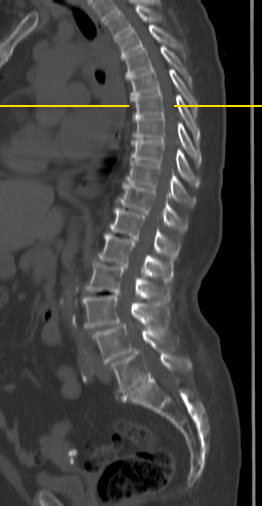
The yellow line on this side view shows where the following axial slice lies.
The line crosses the T7 vertebral body.
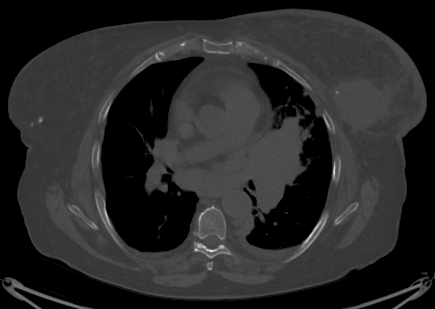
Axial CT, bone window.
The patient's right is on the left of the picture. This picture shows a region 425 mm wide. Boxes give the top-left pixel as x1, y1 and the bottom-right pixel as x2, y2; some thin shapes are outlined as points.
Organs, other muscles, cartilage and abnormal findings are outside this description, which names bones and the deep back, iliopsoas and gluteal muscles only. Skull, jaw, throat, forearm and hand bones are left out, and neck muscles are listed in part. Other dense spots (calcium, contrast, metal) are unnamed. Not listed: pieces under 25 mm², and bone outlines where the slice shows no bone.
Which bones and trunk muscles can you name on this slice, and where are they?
Anatomy:
- Part of T6: x1=207 y1=261 x2=212 y2=269
- T7: x1=198 y1=207 x2=225 y2=241 and x1=193 y1=244 x2=239 y2=261
- Left rib 4: x1=280 y1=65 x2=312 y2=91
- Left rib 5: x1=324 y1=114 x2=335 y2=134
- Left rib 6: x1=332 y1=159 x2=339 y2=185
- Left rib 7: outline 324,216 326,216 324,224 313,241 299,255 285,262 306,240
- Right rib 4: x1=129 y1=56 x2=158 y2=78
- Right rib 5: x1=98 y1=98 x2=109 y2=124
- Right rib 6: x1=92 y1=144 x2=98 y2=176
- Right rib 7: outline 97,194 103,201 109,223 125,250 107,230 96,204
- Sternum: x1=201 y1=39 x2=233 y2=54
- Left scapula: x1=335 y1=203 x2=357 y2=224
- Right scapula: x1=69 y1=205 x2=96 y2=228
- Left paraspinal muscles: x1=216 y1=257 x2=249 y2=273
- Right paraspinal muscles: x1=172 y1=255 x2=205 y2=272